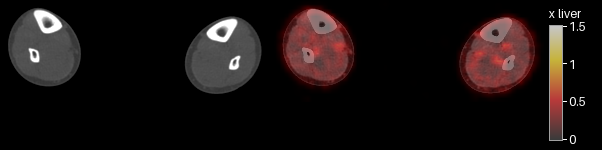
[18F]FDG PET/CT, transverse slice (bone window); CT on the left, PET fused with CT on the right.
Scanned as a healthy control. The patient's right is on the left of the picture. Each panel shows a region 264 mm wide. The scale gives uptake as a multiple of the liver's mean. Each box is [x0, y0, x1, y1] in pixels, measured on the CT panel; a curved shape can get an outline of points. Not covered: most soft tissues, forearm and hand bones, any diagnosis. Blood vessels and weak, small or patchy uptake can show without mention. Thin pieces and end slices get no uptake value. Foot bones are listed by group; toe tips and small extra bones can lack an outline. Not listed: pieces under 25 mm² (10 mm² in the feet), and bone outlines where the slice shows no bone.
Lower legs.
Left fibula: [228, 55, 240, 70]. The right fibula is at [28, 48, 39, 62]. Left tibia [206, 18, 237, 42]: mean uptake 0.1 times the liver's. The right tibia is at [33, 9, 62, 34], mean uptake 0.1 times the liver's.